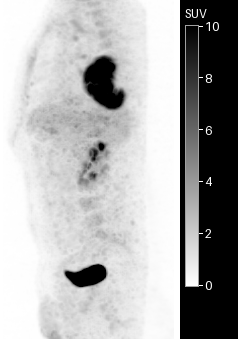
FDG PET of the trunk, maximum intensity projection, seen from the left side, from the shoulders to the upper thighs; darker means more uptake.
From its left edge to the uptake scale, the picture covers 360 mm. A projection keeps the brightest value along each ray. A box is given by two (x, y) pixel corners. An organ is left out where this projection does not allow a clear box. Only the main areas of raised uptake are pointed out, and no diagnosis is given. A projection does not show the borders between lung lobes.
Bladder (59, 263)-(108, 290): peak above the display maximum of SUV 10. Kidney region (70, 137)-(116, 194): peak above the display maximum of SUV 10.
An area of increased uptake lies at the level of the chest, covering (78, 53)-(128, 111); peak above the display maximum of SUV 10. There is a focus of increased uptake at the level of the chest (SUV up to 3.5 here), at (72, 35)-(79, 42). There is a focus of increased uptake at the level of the chest (SUV up to 3.3 here), at (69, 19)-(87, 33).